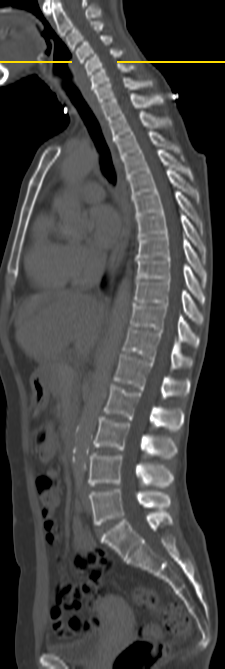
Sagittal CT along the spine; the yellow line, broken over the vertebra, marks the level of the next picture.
The slice is at C5.
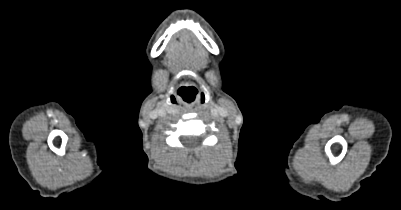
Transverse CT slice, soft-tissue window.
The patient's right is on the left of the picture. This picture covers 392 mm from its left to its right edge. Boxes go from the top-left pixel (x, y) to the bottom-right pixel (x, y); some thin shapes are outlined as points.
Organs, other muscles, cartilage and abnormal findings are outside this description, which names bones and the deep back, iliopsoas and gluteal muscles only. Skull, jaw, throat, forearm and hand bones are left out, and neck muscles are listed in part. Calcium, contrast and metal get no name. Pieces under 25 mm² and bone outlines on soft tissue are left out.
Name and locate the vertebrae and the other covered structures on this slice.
Part of C4: (183, 114) to (195, 118). C5 vertebra at (166, 120) to (206, 145) and (209, 123) to (217, 130). Part of C6 at (204, 135) to (215, 144). The left humerus is at (325, 135) to (346, 164). Right humerus: (48, 129) to (67, 155). Left deep back muscles (part) at (200, 154) to (209, 165).